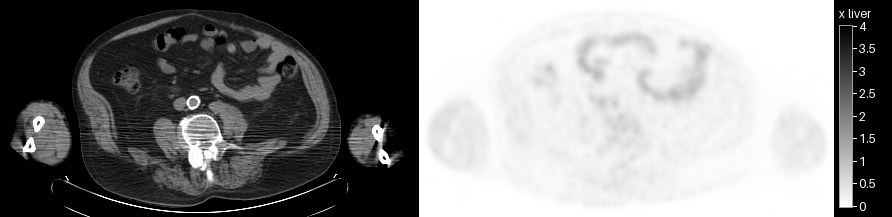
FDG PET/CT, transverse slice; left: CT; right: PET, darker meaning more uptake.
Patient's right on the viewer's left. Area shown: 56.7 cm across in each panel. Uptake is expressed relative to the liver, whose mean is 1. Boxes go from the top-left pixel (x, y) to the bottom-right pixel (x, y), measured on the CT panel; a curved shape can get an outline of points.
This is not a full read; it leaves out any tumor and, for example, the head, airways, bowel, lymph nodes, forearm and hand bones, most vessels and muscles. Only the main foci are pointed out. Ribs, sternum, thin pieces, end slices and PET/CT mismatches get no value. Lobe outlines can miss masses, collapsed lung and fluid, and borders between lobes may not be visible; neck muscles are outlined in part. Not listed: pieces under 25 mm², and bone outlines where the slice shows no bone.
Abdominal level.
The aorta is at (187, 96) to (199, 107). The IVC is at (174, 97) to (185, 110). Left paraspinal muscles (214, 152) to (259, 187): about 0.2 x liver. The right paraspinal muscles are at (156, 167) to (205, 193), about 0.3 x liver. The left psoas muscle is at (212, 104) to (244, 139), about 0.2 x liver. Right psoas muscle (156, 120) to (176, 154): about 0.3 x liver. The vertebrae (parts of two levels) are at (180, 115) to (240, 166) and (204, 151) to (214, 159) and (195, 154) to (202, 166) and (208, 170) to (210, 176), about 0.5 x liver.